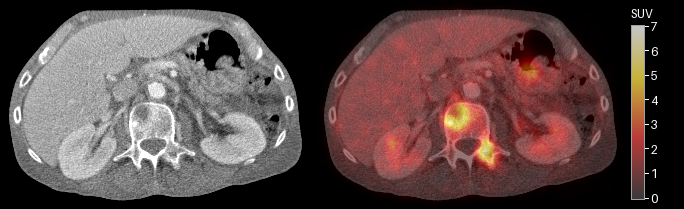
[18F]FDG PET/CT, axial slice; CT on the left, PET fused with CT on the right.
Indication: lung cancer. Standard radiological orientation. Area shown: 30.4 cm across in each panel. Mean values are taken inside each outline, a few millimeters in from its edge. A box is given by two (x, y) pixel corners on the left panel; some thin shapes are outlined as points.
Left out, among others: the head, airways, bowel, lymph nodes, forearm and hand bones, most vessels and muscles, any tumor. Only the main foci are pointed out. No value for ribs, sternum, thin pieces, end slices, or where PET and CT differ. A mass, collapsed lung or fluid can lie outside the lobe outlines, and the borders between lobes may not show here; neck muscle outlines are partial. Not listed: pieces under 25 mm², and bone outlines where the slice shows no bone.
Abdominal level.
Left kidney, (200, 112)-(266, 162), mean SUV 1.8. Right kidney (59, 123)-(116, 179): mean SUV 1.9. The liver is at outline (137, 16) (184, 17) (216, 25) (201, 35) (191, 36) (181, 47) (166, 55) (131, 56) (126, 67) (107, 73) (104, 76) (109, 94) (106, 110) (95, 121) (80, 125) (60, 139) (56, 162) (48, 164) (31, 147) (23, 128) (23, 102) (34, 77) (53, 58) (57, 49) (85, 26), mean SUV 1.3. Pancreas: outline (179, 56) (190, 63) (190, 71) (204, 90) (208, 94) (220, 97) (220, 102) (210, 104) (196, 95) (190, 85) (191, 77) (187, 69) (174, 59). Stomach with its contents: (202, 71)-(216, 85). Aorta, (148, 82)-(166, 98), mean SUV 1.4. IVC, (113, 80)-(136, 101), mean SUV 1.1. Portal or splenic vein at (140, 60)-(184, 73). Left paraspinal muscles, (162, 158)-(228, 194), mean SUV 0.7. Right paraspinal muscles, (99, 165)-(150, 195), mean SUV 0.6. Left psoas muscle at (179, 114)-(190, 142). Right psoas muscle: (119, 126)-(126, 147). Vertebra (114, 103)-(193, 168): mean SUV 2.0 outside the foci. Right ribs at (39, 49)-(46, 62) and (19, 72)-(30, 87) and (14, 108)-(19, 122) and (28, 149)-(41, 162). Left ribs: (257, 48)-(261, 58) and (274, 66)-(284, 79) and (287, 96)-(292, 110) and (274, 131)-(284, 147).
Focal uptake in the spine, at (163, 140)-(176, 160): SUV up to 6.4 here. A focus of increased uptake lies in the spine, at (129, 104)-(153, 128); SUV up to 6.0 here.